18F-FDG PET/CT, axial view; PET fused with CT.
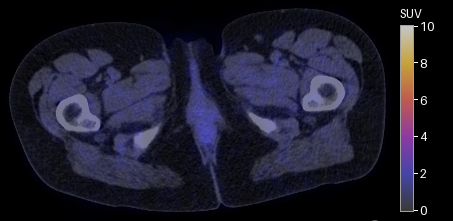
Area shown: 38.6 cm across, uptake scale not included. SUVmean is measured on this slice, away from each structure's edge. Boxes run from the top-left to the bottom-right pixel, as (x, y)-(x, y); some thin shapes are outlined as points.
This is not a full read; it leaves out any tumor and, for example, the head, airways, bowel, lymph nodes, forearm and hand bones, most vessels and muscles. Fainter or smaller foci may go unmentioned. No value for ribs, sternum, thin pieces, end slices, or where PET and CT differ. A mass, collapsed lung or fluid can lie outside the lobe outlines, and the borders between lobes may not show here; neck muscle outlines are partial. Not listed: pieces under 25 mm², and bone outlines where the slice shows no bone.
Pelvic level.
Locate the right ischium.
At (134, 126)-(158, 148).
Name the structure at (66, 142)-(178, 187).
Right gluteus maximus, SUVmean about 0.6.
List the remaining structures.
Left gluteus maximus: (256, 120)-(349, 179); SUVmean about 0.6
Right femur: (56, 94)-(99, 130); SUVmean about 0.7
Left femur: (303, 75)-(344, 110); SUVmean about 0.7
Left inferior pubic (ischiopubic) ramus and ischium: (248, 112)-(276, 131)
Left iliopsoas: (300, 75)-(309, 82)